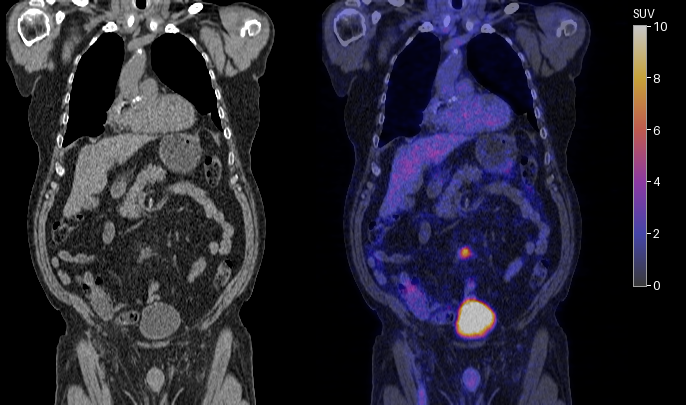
18F-FDG PET/CT, coronal view; left: CT; right: fused PET/CT.
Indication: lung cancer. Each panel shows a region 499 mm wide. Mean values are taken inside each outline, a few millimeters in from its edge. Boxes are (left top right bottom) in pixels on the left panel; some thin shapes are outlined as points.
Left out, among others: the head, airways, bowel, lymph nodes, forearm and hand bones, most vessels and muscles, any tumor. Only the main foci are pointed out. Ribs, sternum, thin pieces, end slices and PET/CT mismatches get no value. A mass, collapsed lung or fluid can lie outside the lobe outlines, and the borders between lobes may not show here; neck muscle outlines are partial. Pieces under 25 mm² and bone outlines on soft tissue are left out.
The plane lies in the front part of the trunk.
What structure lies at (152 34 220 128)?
Left upper lobe, SUVmean about 0.4, well below the liver.
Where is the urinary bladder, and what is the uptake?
At (140 302 178 338); peak over SUV 10, where the scale ends.
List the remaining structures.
Right middle lobe: (63 96 112 145); SUVmean about 0.4, well below the liver
Right scapula: (29 0 43 8) and (55 11 63 23); SUVmean about 0.9
Left ribs: (166 24 178 33) and (190 37 195 44) and (202 52 207 61) and (209 69 213 78) and (214 90 219 98) and (218 107 223 117) and (224 127 229 138) and (229 154 232 162)
Right humerus: (18 7 48 46); SUVmean about 0.7
Right ventricle: (127 92 161 134); SUVmean about 2.1, below the liver
Left thyroid lobe: (140 11 148 18)
Right upper lobe: (70 32 121 100); SUVmean about 0.4, well below the liver
Left humerus: (240 19 259 36); SUVmean about 0.6
Right clavicle: (73 0 87 5) and (127 15 132 25) and (46 0 53 3)
Stomach: (159 135 201 173); SUVmean about 1.1, below the liver
Pancreas: outline 148,165 160,167 165,171 165,179 159,183 158,181 147,183 140,189 139,194 135,197 135,203 140,208 138,216 129,218 121,215 119,206 122,205 126,198 129,187 135,183 139,172; SUVmean about 1.3, below the liver
Right atrium: (106 94 128 130); SUVmean about 1.5, below the liver
Liver: outline 116,135 147,135 148,137 156,138 143,143 137,151 121,164 116,160 108,162 106,183 101,190 90,194 82,202 78,213 63,216 63,206 68,200 72,188 77,154 80,153 80,148 85,144 95,144 102,139 109,139; SUVmean about 2.5
Gallbladder: (82 195 98 209); SUVmean about 1.3, below the liver
Left ventricle: (159 97 190 126); SUVmean about 2.3, similar to the liver
Aorta: (119 51 145 98); SUVmean about 1.7, below the liver
Left clavicle: (189 2 201 12) and (151 21 156 29)
Pulmonary artery: (140 77 156 91); SUVmean about 2.1, below the liver
Portal and splenic vein: (108 161 112 166)
Myocardium: (146 92 195 132); SUVmean about 2.1, below the liver
Right ribs: (102 22 115 31) and (89 37 95 44) and (75 54 79 63) and (69 73 73 81) and (65 94 68 102) and (63 114 67 123) and (57 135 62 145) and (55 163 62 173)
Further areas of uptake in the abdomen or pelvis: (144 247 154 258); peak SUV 8.4 in this picture.